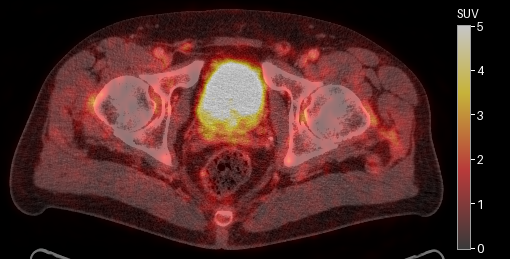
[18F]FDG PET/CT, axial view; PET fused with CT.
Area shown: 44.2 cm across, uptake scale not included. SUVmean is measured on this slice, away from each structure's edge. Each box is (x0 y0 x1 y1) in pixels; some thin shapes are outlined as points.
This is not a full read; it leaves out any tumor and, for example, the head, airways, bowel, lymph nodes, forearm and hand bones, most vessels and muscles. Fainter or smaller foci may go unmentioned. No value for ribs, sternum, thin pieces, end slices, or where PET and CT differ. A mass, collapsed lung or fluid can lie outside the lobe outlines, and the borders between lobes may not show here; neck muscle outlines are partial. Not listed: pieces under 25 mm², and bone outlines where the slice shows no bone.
Pelvic level.
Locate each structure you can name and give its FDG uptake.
[{"structure": "urinary bladder", "location": "(198 62 264 132)", "uptake": "peak above SUV 5, the top of the scale"}, {"structure": "left femoral artery", "location": "(309 49 319 58)"}, {"structure": "right external iliac or femoral artery", "location": "(154 47 163 57)"}, {"structure": "left femoral vein", "location": "(297 55 308 66)"}, {"structure": "right external iliac or femoral vein", "location": "(163 53 173 64)"}, {"structure": "left gluteus maximus", "location": "(247 167 411 229)", "uptake": "SUVmean 0.6"}, {"structure": "right gluteus maximus", "location": "(44 152 200 228)", "uptake": "SUVmean 0.7"}, {"structure": "right gluteus medius", "location": "(46 81 80 154)", "uptake": "SUVmean 0.9"}, {"structure": "left gluteus minimus", "location": "(374 125 383 138)"}, {"structure": "right gluteus minimus", "location": "(75 99 105 141)", "uptake": "SUVmean 1.1"}, {"structure": "left iliopsoas", "location": "(309 53 362 80)", "uptake": "SUVmean 0.9"}, {"structure": "right iliopsoas", "location": "(107 42 156 69)", "uptake": "SUVmean 0.9"}, {"structure": "left hip bone around the acetabulum", "location": "outline 264,61 291,75 320,82 311,92 313,94 300,102 299,118 315,132 333,139 334,148 294,166 284,164 289,148 291,104 285,95 272,89 264,80 261,69", "uptake": "SUVmean 1.1"}, {"structure": "right hip bone around the acetabulum", "location": "outline 194,61 203,61 199,77 171,99 166,130 166,149 171,164 163,163 121,140 115,130 133,129 150,116 151,121 161,109 160,96 149,84 147,88 140,75 173,72", "uptake": "SUVmean 1.2"}, {"structure": "coccyx or lowest sacrum", "location": "(215 210 231 226)"}, {"structure": "left femur", "location": "(304 84 369 143)", "uptake": "SUVmean 0.8"}, {"structure": "right femur", "location": "(93 75 155 131)", "uptake": "SUVmean 0.7"}]
Increased uptake in or close to the urinary bladder lies at (205 64 259 113); peak above SUV 5, the top of the scale.